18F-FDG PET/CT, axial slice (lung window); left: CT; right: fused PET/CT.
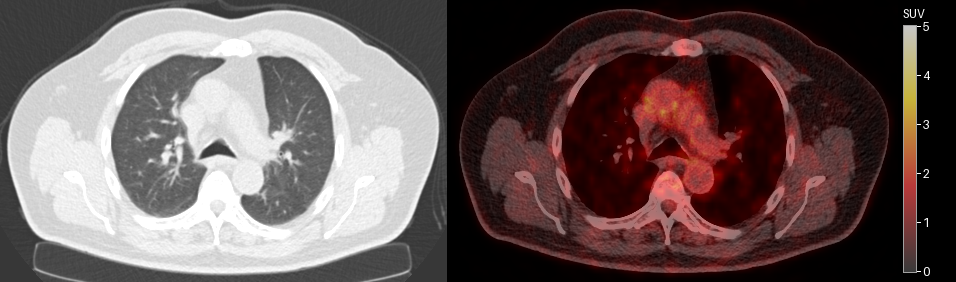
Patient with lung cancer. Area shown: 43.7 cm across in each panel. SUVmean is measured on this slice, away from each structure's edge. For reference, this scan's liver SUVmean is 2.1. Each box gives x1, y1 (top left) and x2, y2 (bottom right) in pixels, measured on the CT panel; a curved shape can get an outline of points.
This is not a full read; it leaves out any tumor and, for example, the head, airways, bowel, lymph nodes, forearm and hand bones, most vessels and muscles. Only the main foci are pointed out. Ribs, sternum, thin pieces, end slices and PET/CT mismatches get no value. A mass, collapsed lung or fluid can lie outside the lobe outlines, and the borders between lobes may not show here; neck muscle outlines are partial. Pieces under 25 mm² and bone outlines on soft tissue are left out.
The slice passes through the chest.
[{"structure": "left lower lobe", "location": "x1=242 y1=177 x2=308 y2=225", "uptake": "SUVmean about 0.6, well below the liver"}, {"structure": "right lower lobe", "location": "outline 199,185 196,199 187,209 170,216 154,215 178,205 187,199"}, {"structure": "left upper lobe", "location": "x1=257 y1=56 x2=335 y2=205", "uptake": "SUVmean about 0.5, well below the liver"}, {"structure": "right upper lobe", "location": "x1=111 y1=54 x2=224 y2=215", "uptake": "SUVmean about 0.6, well below the liver"}, {"structure": "aorta", "location": "x1=196 y1=79 x2=228 y2=113 and x1=232 y1=159 x2=262 y2=193", "uptake": "SUVmean about 1.6, below the liver"}, {"structure": "pulmonary artery", "location": "x1=228 y1=100 x2=267 y2=158", "uptake": "SUVmean about 1.6, below the liver"}, {"structure": "left deep back muscles", "location": "x1=222 y1=225 x2=253 y2=245", "uptake": "SUVmean about 0.9"}, {"structure": "right deep back muscles", "location": "x1=177 y1=223 x2=211 y2=242", "uptake": "SUVmean about 0.7"}, {"structure": "left scapula", "location": "outline 364,176 371,176 373,179 357,190 355,202 349,213 331,234 325,237 325,234 337,224 352,204 355,183"}, {"structure": "right scapula", "location": "outline 68,171 77,172 81,176 90,205 107,219 112,232 107,229 103,220 91,211 84,198 82,187 65,177 64,174"}, {"structure": "sternum", "location": "x1=218 y1=39 x2=251 y2=55"}, {"structure": "vertebrae (parts of two levels)", "location": "x1=202 y1=171 x2=235 y2=201 and x1=184 y1=204 x2=215 y2=227 and x1=219 y1=206 x2=246 y2=230 and x1=211 y1=219 x2=222 y2=244", "uptake": "SUVmean about 1.8"}, {"structure": "right ribs", "location": "x1=117 y1=66 x2=142 y2=104 and x1=102 y1=128 x2=110 y2=158 and x1=106 y1=169 x2=119 y2=198 and outline 199,196 202,198 201,207 179,227 148,227 137,219 167,219 177,216 191,208"}, {"structure": "left ribs", "location": "x1=311 y1=68 x2=336 y2=112 and x1=336 y1=136 x2=342 y2=165 and x1=314 y1=186 x2=332 y2=213 and outline 236,197 240,207 253,220 272,230 287,233 281,238 274,238 250,232 234,210 233,201"}]